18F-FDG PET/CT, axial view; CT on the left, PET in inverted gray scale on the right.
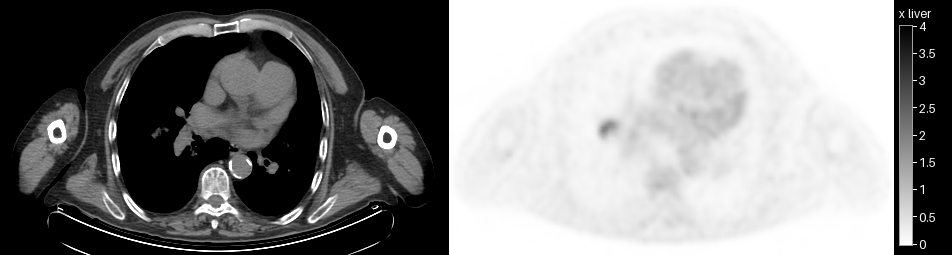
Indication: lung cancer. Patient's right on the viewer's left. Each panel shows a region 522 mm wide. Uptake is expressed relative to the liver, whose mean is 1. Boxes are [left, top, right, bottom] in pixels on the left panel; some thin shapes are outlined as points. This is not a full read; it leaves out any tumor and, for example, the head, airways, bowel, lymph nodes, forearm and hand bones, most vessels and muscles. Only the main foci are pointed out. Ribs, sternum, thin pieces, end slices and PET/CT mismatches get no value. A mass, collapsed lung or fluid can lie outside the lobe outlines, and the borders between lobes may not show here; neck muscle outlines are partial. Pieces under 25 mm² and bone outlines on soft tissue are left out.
The slice passes through the chest.
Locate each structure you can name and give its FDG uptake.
Outlined structures:
- Left lower lobe: [234, 150, 314, 214]; mean uptake 0.2 times the liver's
- Right lower lobe: [119, 139, 226, 212]; mean uptake 0.2 times the liver's
- Right middle lobe: [118, 41, 215, 145]; mean uptake 0.2 times the liver's
- Left upper lobe: [264, 31, 322, 155]; mean uptake 0.2 times the liver's
- Right upper lobe: [147, 34, 247, 58] and [118, 136, 128, 148]
- Left atrium: [236, 128, 245, 137]
- Right atrium: [212, 62, 225, 79]
- Aorta: [220, 60, 258, 95] and [229, 154, 251, 179]; mean uptake 0.8 times the liver's
- Pulmonary artery: [258, 64, 291, 105]; mean uptake 0.7 times the liver's
- Left deep back muscles: [220, 216, 253, 232]; mean uptake 0.5 times the liver's
- Right deep back muscles: [174, 215, 209, 230]; mean uptake 0.5 times the liver's
- Left humerus: [378, 126, 396, 148]; mean uptake 0.1 times the liver's
- Right humerus: [48, 120, 65, 143]; mean uptake 0.2 times the liver's
- Left scapula: outline 333,196 335,196 335,199 328,210 311,222 309,220 310,216
- Right scapula: [104, 194, 123, 218]
- Sternum: [213, 21, 239, 34]
- Vertebrae (parts of two levels): [202, 168, 229, 199] and [195, 204, 240, 218] and [212, 220, 217, 227]; mean uptake 0.8 times the liver's
- Right ribs: [144, 39, 161, 55] and [115, 79, 128, 104] and [109, 121, 115, 141] and [112, 155, 119, 176] and [123, 194, 148, 220]
- Left ribs: [303, 50, 312, 61] and [321, 101, 328, 126] and [320, 140, 326, 160] and [311, 173, 321, 192] and [274, 208, 301, 224]
Focal uptake in the right lung field, in or next to the right middle lobe, at [152, 122, 165, 134]: peak uptake 2.0 times the liver's mean.